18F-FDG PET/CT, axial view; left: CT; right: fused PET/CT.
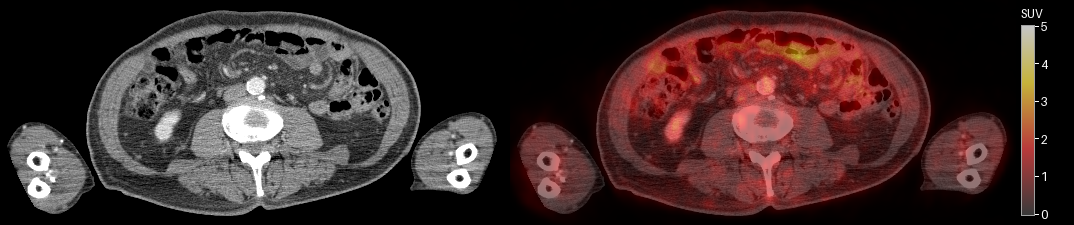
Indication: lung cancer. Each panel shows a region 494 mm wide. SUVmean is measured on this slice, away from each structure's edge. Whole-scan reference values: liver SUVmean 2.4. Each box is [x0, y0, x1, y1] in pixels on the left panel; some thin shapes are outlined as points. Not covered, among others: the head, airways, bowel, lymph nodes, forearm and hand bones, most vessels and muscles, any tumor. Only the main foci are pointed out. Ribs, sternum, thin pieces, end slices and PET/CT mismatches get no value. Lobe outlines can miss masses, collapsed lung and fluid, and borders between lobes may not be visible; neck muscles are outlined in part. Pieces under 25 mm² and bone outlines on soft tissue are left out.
The slice passes through the abdomen.
The right kidney is at [155, 110, 180, 140], mean SUV 2.0, below the liver. The aorta is at [246, 76, 265, 94], mean SUV 2.0, below the liver. IVC, [224, 84, 245, 102], mean SUV 1.6, below the liver. The left paraspinal muscles are at [266, 156, 328, 195], mean SUV 0.8. Right paraspinal muscles, [186, 164, 254, 200], mean SUV 0.9. Left psoas muscle, [284, 107, 318, 148], mean SUV 0.8. Right psoas muscle, [192, 112, 223, 155], mean SUV 0.8. The vertebra is at [223, 107, 282, 142] and outline 239,152 248,153 255,158 261,153 268,153 269,160 260,167 262,194 256,191 252,166 241,160, mean SUV 1.2.